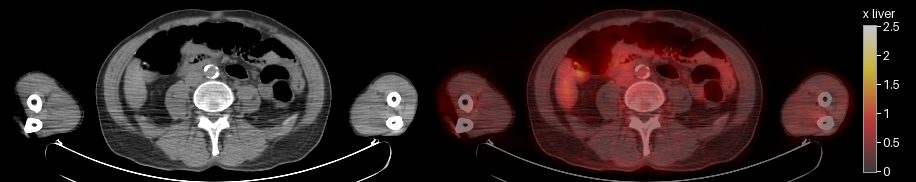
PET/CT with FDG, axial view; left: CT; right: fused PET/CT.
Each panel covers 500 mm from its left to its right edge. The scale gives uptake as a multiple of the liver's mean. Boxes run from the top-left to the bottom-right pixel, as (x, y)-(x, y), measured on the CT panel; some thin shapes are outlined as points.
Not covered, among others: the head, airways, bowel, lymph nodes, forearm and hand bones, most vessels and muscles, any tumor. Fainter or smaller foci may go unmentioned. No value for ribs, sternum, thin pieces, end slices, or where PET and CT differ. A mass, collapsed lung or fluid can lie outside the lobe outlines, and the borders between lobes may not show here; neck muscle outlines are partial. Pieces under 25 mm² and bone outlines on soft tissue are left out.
Abdominal level.
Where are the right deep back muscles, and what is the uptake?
At (159, 126)-(209, 164); mean uptake 0.3 times the liver's.
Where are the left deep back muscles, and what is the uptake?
At (221, 125)-(264, 163); mean uptake 0.3 times the liver's.
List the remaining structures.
Left psoas: (236, 86)-(258, 111); mean uptake 0.3 times the liver's
Inferior vena cava: (185, 71)-(201, 84)
Vertebra: (193, 81)-(232, 111) and outline (201, 119) (206, 119) (211, 123) (224, 119) (228, 124) (218, 132) (216, 140) (218, 152) (216, 154) (212, 152) (210, 133) (199, 126); mean uptake 0.6 times the liver's
Aorta: (204, 65)-(217, 77)
Liver: (124, 65)-(146, 106); here 0.9 times the whole liver's mean
Right psoas: (166, 82)-(189, 116); mean uptake 0.3 times the liver's